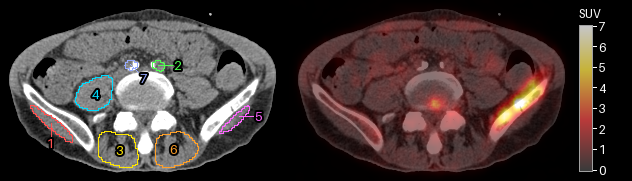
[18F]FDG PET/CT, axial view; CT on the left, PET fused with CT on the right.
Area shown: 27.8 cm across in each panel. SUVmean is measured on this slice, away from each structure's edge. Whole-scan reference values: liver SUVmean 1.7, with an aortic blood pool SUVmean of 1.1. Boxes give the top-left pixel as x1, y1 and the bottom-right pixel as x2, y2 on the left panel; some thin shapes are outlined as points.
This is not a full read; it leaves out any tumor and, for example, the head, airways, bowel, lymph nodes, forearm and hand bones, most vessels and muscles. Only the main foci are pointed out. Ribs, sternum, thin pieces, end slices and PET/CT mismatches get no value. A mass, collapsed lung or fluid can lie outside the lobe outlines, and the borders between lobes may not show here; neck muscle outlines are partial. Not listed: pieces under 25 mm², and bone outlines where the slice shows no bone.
Level of the iliac crests.
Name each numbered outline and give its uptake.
1: right gluteus medius, SUVmean about 0.5
2: left common iliac artery
3: right deep back muscles, SUVmean about 0.6
4: right psoas, SUVmean about 0.7
5: left gluteus medius
6: left deep back muscles, SUVmean about 0.5
7: right common iliac artery
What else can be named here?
Right common iliac vein: x1=115 y1=69 x2=126 y2=77
Left psoas: x1=175 y1=74 x2=214 y2=105; SUVmean about 0.6
Left ilium: outline 257,77 258,86 247,103 234,110 205,143 200,133 206,120 235,99; overlapped by the focus
Right ilium: outline 22,82 30,85 57,110 81,120 92,134 92,149 85,149 63,124 31,103 22,90; SUVmean about 1.1
Vertebrae (parts of two levels): outline 143,71 167,77 173,88 172,95 166,95 165,90 149,78 136,78 117,89 123,77 and x1=159 y1=111 x2=176 y2=126 and x1=93 y1=113 x2=104 y2=121 and x1=113 y1=113 x2=130 y2=130 and x1=151 y1=116 x2=170 y2=130 and x1=120 y1=117 x2=135 y2=130 and x1=137 y1=133 x2=152 y2=152
A focus of increased uptake lies at the edge of the left ilium, at x1=209 y1=82 x2=252 y2=123; peak over SUV 7, where the scale ends.